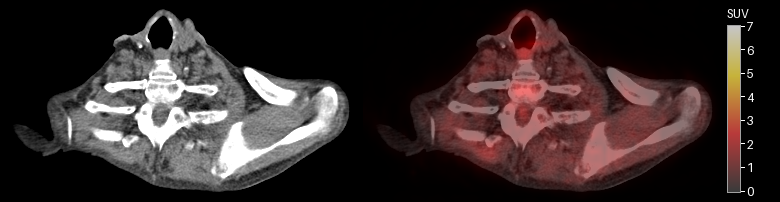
18F-FDG PET/CT, axial slice; CT on the left, PET fused with CT on the right.
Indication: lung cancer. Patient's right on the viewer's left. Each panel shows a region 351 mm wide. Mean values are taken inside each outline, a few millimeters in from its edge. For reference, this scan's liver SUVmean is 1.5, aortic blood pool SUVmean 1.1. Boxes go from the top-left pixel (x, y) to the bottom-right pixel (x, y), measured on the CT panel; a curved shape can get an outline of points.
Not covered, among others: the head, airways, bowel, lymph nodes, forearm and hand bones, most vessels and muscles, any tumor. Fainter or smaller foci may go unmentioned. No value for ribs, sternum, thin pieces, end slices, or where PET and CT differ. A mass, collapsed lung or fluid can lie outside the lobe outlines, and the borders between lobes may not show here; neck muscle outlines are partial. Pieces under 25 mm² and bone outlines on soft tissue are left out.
The slice passes through the thoracic inlet.
| Structure | Location | Uptake |
|---|---|---|
| left thyroid lobe | (171, 37) to (181, 50) | - |
| left deep back muscles | (162, 135) to (187, 169) | SUVmean 0.9 |
| right deep back muscles | (128, 136) to (150, 164) | SUVmean 1.0 |
| left clavicle | (243, 66) to (295, 105) | SUVmean 0.9 |
| left scapula | outline (326, 87) (334, 90) (337, 106) (323, 128) (276, 146) (222, 178) (218, 175) (221, 147) (233, 124) (243, 122) (241, 131) (248, 147) (268, 146) (316, 119) (314, 99) | SUVmean 0.9 |
| vertebrae (parts of four levels) | (150, 61) to (175, 78) and (145, 81) to (179, 101) and (134, 104) to (192, 147) and (123, 135) to (138, 146) | SUVmean 1.9 |
| right ribs | (105, 80) to (146, 92) and (86, 101) to (136, 113) and (94, 130) to (124, 140) | - |
| left ribs | (179, 82) to (216, 95) and (186, 111) to (226, 123) | - |